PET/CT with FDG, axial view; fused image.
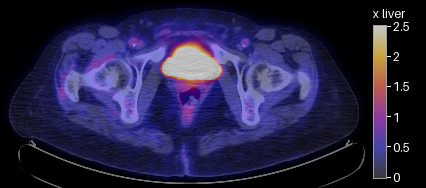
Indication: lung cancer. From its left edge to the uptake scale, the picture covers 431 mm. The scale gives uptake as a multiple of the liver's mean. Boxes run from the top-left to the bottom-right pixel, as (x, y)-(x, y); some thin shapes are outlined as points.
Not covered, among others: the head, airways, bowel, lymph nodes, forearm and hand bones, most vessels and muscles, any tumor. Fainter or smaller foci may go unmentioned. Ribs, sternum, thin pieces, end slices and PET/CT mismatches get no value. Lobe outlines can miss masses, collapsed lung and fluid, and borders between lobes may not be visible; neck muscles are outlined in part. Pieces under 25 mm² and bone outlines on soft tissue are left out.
The slice passes through the pelvis.
Anatomy and uptake:
Urinary bladder: (164, 42)-(216, 76); peak above 2.5 times the liver's mean, the top of the scale
Left femoral artery: (241, 39)-(248, 47)
Right femoral artery: (129, 38)-(136, 45)
Left femoral vein: (236, 44)-(242, 49)
Right femoral vein: (136, 41)-(143, 48)
Left gluteus maximus: outline (305, 101) (309, 103) (309, 107) (302, 116) (266, 136) (225, 146) (207, 154) (200, 150) (200, 142) (207, 135) (253, 130) (275, 112); mean uptake 0.3 times the liver's
Right gluteus maximus: outline (65, 101) (95, 106) (125, 129) (163, 136) (168, 139) (170, 148) (167, 152) (160, 153) (83, 126) (69, 116) (64, 107); mean uptake 0.4 times the liver's
Left iliopsoas: (254, 43)-(280, 61); mean uptake 0.3 times the liver's
Right iliopsoas: (104, 40)-(125, 53); mean uptake 0.4 times the liver's
Left acetabulum, superior pubic ramus and ischium: outline (216, 46) (241, 59) (242, 83) (249, 85) (264, 98) (257, 108) (259, 119) (254, 125) (248, 125) (242, 119) (237, 72) (231, 63) (220, 63) (217, 60); mean uptake 0.5 times the liver's
Right acetabulum, superior pubic ramus and ischium: outline (158, 49) (161, 49) (162, 57) (148, 62) (142, 69) (136, 101) (137, 119) (125, 122) (121, 117) (121, 107) (113, 97) (136, 84) (136, 70) (129, 64) (128, 58); mean uptake 0.6 times the liver's
Left femur: (245, 61)-(293, 95) and (298, 73)-(309, 95); mean uptake 0.2 times the liver's
Right femur: (66, 58)-(132, 100); mean uptake 0.4 times the liver's